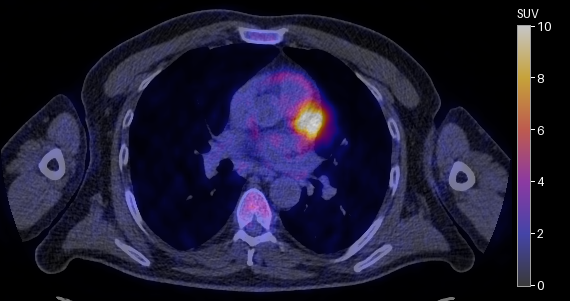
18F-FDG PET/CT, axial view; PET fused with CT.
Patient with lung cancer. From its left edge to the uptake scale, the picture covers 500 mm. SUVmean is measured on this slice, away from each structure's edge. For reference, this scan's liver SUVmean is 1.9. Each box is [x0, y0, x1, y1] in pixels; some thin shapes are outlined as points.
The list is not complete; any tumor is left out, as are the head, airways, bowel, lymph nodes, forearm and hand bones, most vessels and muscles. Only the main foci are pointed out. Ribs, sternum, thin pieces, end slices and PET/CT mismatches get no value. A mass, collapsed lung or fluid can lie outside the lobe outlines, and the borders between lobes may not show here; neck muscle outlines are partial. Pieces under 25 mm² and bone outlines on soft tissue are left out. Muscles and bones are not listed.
Thoracic level.
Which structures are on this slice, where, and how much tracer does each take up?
On this slice:
Lower lobe of the left lung: [280, 185, 384, 252]; mean SUV 0.7, well below the liver
Lower lobe of the right lung: [134, 166, 243, 249]; mean SUV 0.6, well below the liver
Middle lobe of the right lung: [131, 74, 243, 184]; mean SUV 0.4, well below the liver
Upper lobe of the left lung: [284, 48, 390, 190]; mean SUV 0.5, well below the liver
Upper lobe of the right lung: [138, 43, 276, 105]; mean SUV 0.3, well below the liver
Left atrium: [257, 134, 297, 161]; mean SUV 2.3, above the liver
Right atrium: [229, 83, 253, 121]; mean SUV 1.9, similar to the liver
Aorta: [269, 176, 300, 209] and [251, 100, 280, 125]; mean SUV 1.5, below the liver
Right ventricular outflow tract where it becomes the main pulmonary artery: [255, 73, 311, 115]; mean SUV 2.6, above the liver
Pulmonary artery: [212, 148, 233, 161]